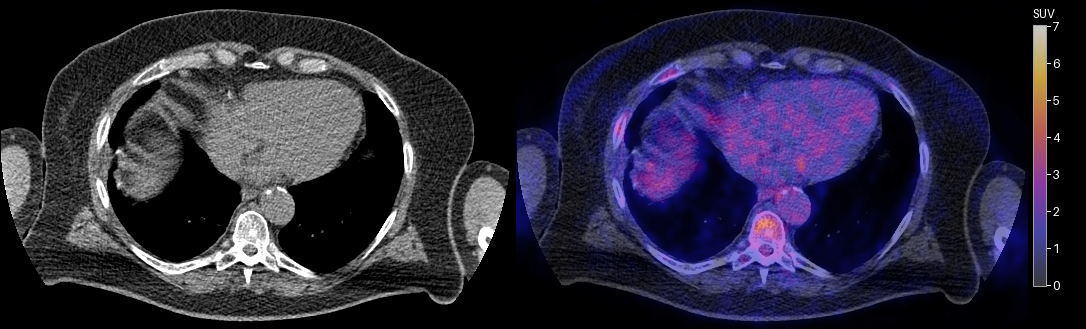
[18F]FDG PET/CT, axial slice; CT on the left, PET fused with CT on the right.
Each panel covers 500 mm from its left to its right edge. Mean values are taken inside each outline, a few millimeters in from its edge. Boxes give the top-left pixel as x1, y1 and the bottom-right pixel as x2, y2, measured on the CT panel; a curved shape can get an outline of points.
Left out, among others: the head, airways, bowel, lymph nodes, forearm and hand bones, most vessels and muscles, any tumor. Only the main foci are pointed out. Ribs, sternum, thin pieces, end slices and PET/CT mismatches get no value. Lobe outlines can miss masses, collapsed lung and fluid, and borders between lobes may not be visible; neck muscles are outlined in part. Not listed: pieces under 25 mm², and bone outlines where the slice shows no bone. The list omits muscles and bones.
Lower chest and upper abdomen.
| Structure | Location | Uptake |
|---|---|---|
| liver | x1=129 y1=138 x2=174 y2=194 | SUVmean 2.4 |
| left lower lobe | x1=278 y1=128 x2=402 y2=269 | SUVmean 0.3 |
| right lower lobe | x1=107 y1=139 x2=239 y2=260 and x1=109 y1=121 x2=125 y2=147 and x1=140 y1=92 x2=151 y2=103 | SUVmean 0.6 |
| right middle lobe | outline 152,82 157,82 156,89 152,89 131,108 130,114 115,131 114,121 121,107 141,88 | - |
| left upper lobe | x1=363 y1=93 x2=397 y2=131 | - |
| myocardium | outline 335,84 350,88 360,99 362,123 359,131 344,157 330,172 313,180 289,180 284,173 302,172 320,164 345,137 355,114 351,99 342,94 329,95 293,126 275,135 267,149 261,136 278,119 | SUVmean 1.6 |
| left atrium | x1=249 y1=152 x2=282 y2=180 | SUVmean 1.5 |
| right atrium | x1=204 y1=107 x2=257 y2=172 | SUVmean 2.2 |
| left ventricle | x1=268 y1=95 x2=354 y2=172 | SUVmean 2.1 |
| right ventricle | x1=235 y1=79 x2=334 y2=137 | SUVmean 1.9 |
| aorta | x1=260 y1=187 x2=294 y2=224 | SUVmean 2.1 |
| inferior vena cava | x1=209 y1=152 x2=240 y2=178 | - |